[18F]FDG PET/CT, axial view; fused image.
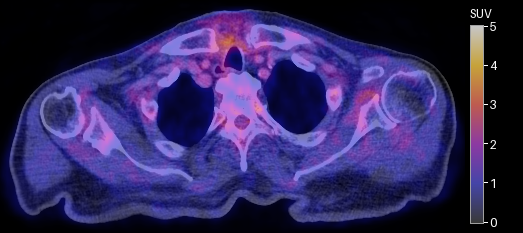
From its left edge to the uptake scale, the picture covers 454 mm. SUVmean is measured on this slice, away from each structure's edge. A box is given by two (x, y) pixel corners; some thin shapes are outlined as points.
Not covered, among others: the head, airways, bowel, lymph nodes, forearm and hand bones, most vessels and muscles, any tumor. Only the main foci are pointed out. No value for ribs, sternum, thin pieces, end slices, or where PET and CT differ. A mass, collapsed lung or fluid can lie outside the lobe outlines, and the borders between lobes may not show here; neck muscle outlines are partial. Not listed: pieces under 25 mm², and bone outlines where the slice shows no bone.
Lower neck and top of the chest.
Left upper lobe (265, 62)-(326, 132): SUVmean 0.6. Right upper lobe (159, 75)-(212, 143): SUVmean 0.6. The left deep back muscles are at (250, 136)-(278, 166), SUVmean 1.1. Right deep back muscles, (207, 139)-(238, 172), SUVmean 1.0. Left clavicle, (248, 24)-(309, 48), SUVmean 1.3. Right clavicle, (160, 29)-(217, 54), SUVmean 1.3. Left humerus (380, 70)-(435, 122): SUVmean 0.9. The right humerus is at (40, 87)-(88, 138), SUVmean 0.8. The left scapula is at outline (376, 94) (384, 113) (396, 123) (395, 126) (370, 130) (341, 155) (295, 179) (298, 171) (322, 163) (349, 143) (360, 107) and (363, 67)-(382, 81), SUVmean 1.4. Right scapula outline (91, 108) (97, 110) (131, 158) (152, 168) (179, 169) (189, 179) (177, 173) (168, 175) (146, 170) (119, 150) (113, 150) (107, 156) (84, 140) (83, 130): SUVmean 1.5. Vertebrae (parts of three levels), (228, 72)-(250, 77) and (216, 78)-(259, 111) and outline (228, 112) (238, 112) (232, 121) (239, 130) (250, 125) (250, 118) (244, 112) (255, 113) (272, 129) (273, 134) (257, 132) (250, 139) (246, 149) (246, 169) (240, 166) (242, 156) (236, 142) (217, 135) (228, 120), SUVmean 1.7. Right ribs at (157, 70)-(178, 86) and (142, 101)-(156, 118) and (208, 107)-(223, 130) and (156, 141)-(184, 157). Left ribs at (293, 56)-(313, 71) and (327, 89)-(340, 109) and outline (261, 104) (270, 117) (288, 132) (296, 135) (320, 132) (324, 133) (323, 138) (315, 145) (306, 146) (288, 140) (259, 114).